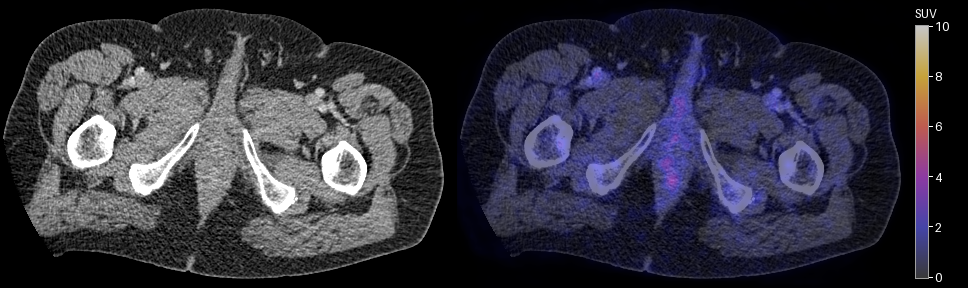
PET/CT with FDG, axial slice; CT on the left, PET fused with CT on the right.
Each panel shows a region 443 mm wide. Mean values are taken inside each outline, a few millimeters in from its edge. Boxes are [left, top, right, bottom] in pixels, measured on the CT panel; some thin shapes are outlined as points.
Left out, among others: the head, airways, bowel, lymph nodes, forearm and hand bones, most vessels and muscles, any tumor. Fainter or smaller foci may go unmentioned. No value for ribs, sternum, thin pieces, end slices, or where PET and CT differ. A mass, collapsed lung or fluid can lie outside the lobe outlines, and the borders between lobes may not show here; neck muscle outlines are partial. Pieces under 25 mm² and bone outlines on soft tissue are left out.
Pelvic level.
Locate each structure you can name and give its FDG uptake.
Left gluteus maximus [246, 198, 391, 255]: SUVmean 0.6. Right gluteus maximus [35, 173, 157, 229]: SUVmean 0.5. Left iliopsoas: [335, 128, 347, 140]. Right iliopsoas: [97, 98, 113, 115]. Left inferior pubic (ischiopubic) ramus and ischium, outline 243,130 250,135 254,151 271,177 293,187 296,198 282,212 272,211 261,197 244,151, SUVmean 1.3. Right inferior pubic (ischiopubic) ramus and ischium, outline 195,124 197,132 193,141 171,165 159,188 148,194 135,191 129,177 131,165 159,161, SUVmean 1.2. Left femur, [321, 141, 366, 194], SUVmean 0.9. The right femur is at [67, 115, 115, 168], SUVmean 1.2.